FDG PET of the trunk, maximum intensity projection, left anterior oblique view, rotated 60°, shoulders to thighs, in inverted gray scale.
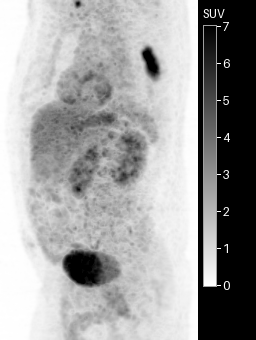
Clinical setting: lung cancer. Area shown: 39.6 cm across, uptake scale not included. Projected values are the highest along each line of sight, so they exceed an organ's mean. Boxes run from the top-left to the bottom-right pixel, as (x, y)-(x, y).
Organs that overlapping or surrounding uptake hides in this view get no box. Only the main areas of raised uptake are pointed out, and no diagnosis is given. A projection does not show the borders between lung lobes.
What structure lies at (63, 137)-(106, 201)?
Right kidney, peak SUV 6.7 in this picture.
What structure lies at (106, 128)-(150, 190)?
Left kidney, peak SUV 5.9 in this picture.
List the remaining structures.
Liver: (26, 97)-(109, 190); projected value about SUV 3.1
Heart: (53, 62)-(116, 111); peak SUV 5.0 in this picture
Spleen: (114, 98)-(161, 145); projected value about SUV 2.3
Urinary bladder: (61, 249)-(121, 289); peak above SUV 7, the top of the scale
An area of increased uptake lies in the chest, left of the midline, covering (141, 45)-(161, 78); peak above SUV 7, the top of the scale. There is a focus of increased uptake over the right thyroid lobe (peak SUV 6.9 in this picture), at (74, 0)-(81, 7).